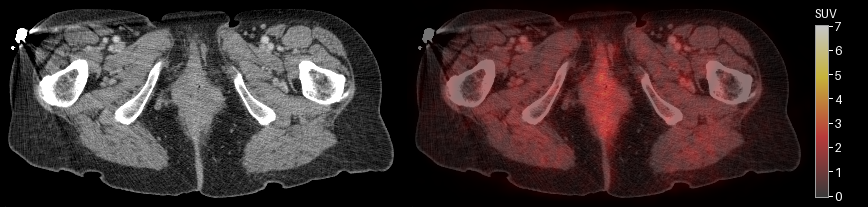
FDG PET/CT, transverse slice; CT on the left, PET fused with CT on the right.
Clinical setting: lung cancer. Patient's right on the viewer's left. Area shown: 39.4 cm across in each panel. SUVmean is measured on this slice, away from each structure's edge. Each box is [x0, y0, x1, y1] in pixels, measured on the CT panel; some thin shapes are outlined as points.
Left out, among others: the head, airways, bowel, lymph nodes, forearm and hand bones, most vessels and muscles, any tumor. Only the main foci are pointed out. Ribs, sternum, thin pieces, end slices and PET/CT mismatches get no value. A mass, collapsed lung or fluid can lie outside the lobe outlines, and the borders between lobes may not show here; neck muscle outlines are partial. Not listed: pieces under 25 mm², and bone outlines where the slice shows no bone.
Pelvis.
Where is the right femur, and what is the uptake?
At [40, 60, 87, 106]; SUVmean about 0.8.
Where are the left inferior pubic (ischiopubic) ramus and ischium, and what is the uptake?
Outline 232,67 242,76 249,94 273,110 274,120 268,125 263,125 250,114 235,88; SUVmean about 1.2.
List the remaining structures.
Left femur: [299, 60, 345, 104]; SUVmean about 0.8
Left iliopsoas: [284, 53, 302, 68]
Left gluteus maximus: [246, 116, 333, 169]; SUVmean about 1.2
Right inferior pubic (ischiopubic) ramus and ischium: outline 158,61 162,61 159,75 139,115 129,123 115,120 118,107 141,91; SUVmean about 1.1
Right iliopsoas: [81, 50, 100, 65]
Right gluteus maximus: [70, 115, 165, 168]; SUVmean about 1.1